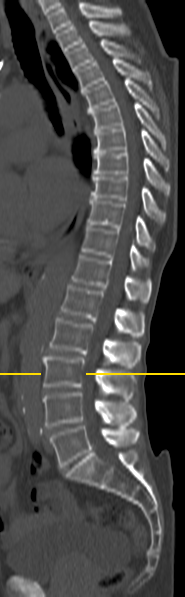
The yellow line on this side view shows where the following axial slice lies.
The line crosses the L3 vertebral body.
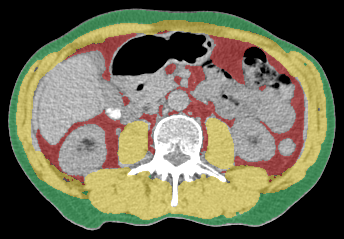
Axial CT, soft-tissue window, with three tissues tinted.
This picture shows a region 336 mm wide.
Tissue areas on this L3 slice:
Red: visceral fat, 66 cm²
Yellow: skeletal muscle, 168 cm²
Green: subcutaneous fat, 79 cm²